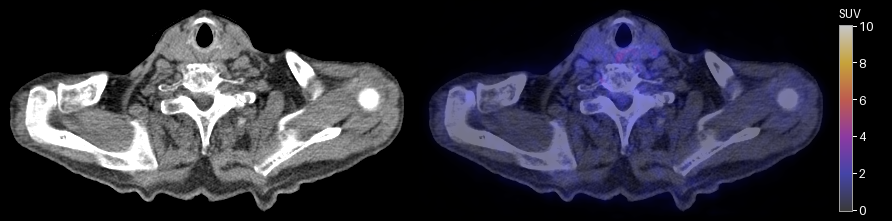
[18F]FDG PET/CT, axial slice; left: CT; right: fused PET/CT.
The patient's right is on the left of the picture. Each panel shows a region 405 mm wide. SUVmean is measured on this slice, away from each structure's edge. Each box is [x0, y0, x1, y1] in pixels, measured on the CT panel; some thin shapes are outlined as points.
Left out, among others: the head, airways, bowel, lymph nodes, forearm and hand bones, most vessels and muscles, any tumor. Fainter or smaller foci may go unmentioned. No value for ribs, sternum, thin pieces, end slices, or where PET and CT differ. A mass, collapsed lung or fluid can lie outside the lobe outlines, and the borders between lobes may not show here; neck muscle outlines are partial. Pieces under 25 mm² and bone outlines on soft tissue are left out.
Level of the thoracic inlet.
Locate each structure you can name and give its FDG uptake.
| Structure | Location | Uptake |
|---|---|---|
| left lobe of the thyroid | [215, 50, 225, 57] | - |
| right lobe of the thyroid | [178, 44, 189, 58] | - |
| left paraspinal muscles | [213, 119, 238, 154] | mean SUV 0.8 |
| right paraspinal muscles | [168, 116, 197, 154] | mean SUV 0.7 |
| left clavicle | [287, 53, 319, 93] | mean SUV 0.7 |
| right clavicle | [56, 75, 106, 112] | mean SUV 0.8 |
| left humerus | [357, 85, 379, 112] | mean SUV 0.8 |
| left scapula | outline 296,120 299,121 300,141 307,141 326,128 342,129 333,138 311,144 293,160 265,174 259,171 257,166 277,148 280,137 289,131 288,123 and [311, 83, 332, 100] | mean SUV 0.8 |
| right scapula | outline 39,87 55,93 53,126 99,149 117,153 129,151 132,147 127,142 143,132 147,135 154,165 137,169 108,167 91,154 33,137 26,123 26,112 31,91 | mean SUV 0.8 |
| vertebrae (parts of three levels) | [187, 64, 206, 68] and [159, 67, 221, 91] and outline 211,92 234,96 243,102 243,106 230,108 218,116 202,152 201,130 196,119 186,111 162,112 162,101 186,96 199,110 206,112 215,101 | mean SUV 1.5 |
| left rib | [240, 92, 255, 102] | - |